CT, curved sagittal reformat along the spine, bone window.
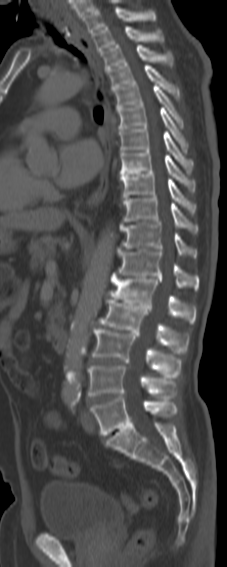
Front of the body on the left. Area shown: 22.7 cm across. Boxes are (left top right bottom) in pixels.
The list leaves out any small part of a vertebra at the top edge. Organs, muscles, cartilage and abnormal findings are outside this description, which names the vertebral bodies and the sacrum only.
C7 at (75 0 92 13) (only partly shown). T1: (85 12 102 29). T2: (93 30 112 47). T3 at (103 48 122 65). T4 at (109 66 131 85). T5: (115 85 141 104). T6: (119 107 145 128). The T7 vertebra is at (120 129 148 149). T8 at (122 153 150 173). The T9 vertebra is at (123 174 155 194). The T10 vertebra is at (126 198 156 221). T11: (126 225 160 248). The T12 vertebra is at (122 251 158 275). The L1 vertebra is at (117 279 156 305). L2: (106 303 145 331). L3: (95 330 133 357). L4: (89 366 124 395). L5 at (93 399 127 433). Sacrum and coccyx at (106 420 197 545).